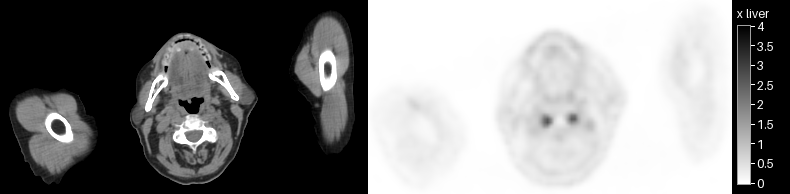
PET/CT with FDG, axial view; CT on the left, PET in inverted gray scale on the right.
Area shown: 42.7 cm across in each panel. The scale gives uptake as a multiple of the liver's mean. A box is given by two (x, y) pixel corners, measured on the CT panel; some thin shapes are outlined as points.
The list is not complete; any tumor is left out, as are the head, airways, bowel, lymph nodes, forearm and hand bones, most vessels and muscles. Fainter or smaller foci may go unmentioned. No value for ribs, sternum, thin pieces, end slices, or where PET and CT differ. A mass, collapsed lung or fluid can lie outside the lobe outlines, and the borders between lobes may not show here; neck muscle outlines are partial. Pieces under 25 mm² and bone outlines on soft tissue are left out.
Level of the upper cervical spine.
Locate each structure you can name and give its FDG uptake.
Left humerus (320, 50)-(335, 89): about 0.1 x liver. The right humerus is at (45, 113)-(72, 141), about 0.1 x liver. The cervical vertebrae (parts of two levels) are at (186, 115)-(197, 125) and (173, 120)-(216, 150).
A focus of increased uptake lies at the level of the upper neck, right of the midline, next to the spine, at (173, 115)-(184, 126); up to 2.7 x liver. Focal uptake at the level of the upper neck, left of the midline, next to the spine, at (200, 113)-(210, 123): up to 2.5 x liver. Uptake next to a vertebra can come from degenerative change or muscle, though infection, inflammation or a tumor can look alike.